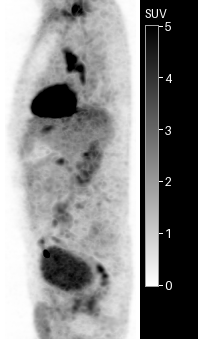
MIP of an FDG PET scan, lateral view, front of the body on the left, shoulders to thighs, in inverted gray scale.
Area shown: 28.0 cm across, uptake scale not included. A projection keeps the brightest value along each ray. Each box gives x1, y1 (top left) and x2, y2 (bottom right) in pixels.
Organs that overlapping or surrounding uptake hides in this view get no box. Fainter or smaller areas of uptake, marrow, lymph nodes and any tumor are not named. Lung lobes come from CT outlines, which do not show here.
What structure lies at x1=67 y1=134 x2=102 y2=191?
Kidney region, peak SUV 4.7 in this picture.
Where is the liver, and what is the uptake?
At x1=22 y1=99 x2=115 y2=174; projected value about SUV 2.5.
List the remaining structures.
Urinary bladder: x1=39 y1=248 x2=98 y2=296; peak over SUV 5, where the scale ends
Heart: x1=28 y1=65 x2=82 y2=119; peak over SUV 5, where the scale ends
A focus of increased uptake lies at the level of the lower neck, at x1=71 y1=0 x2=85 y2=17; peak over SUV 5, where the scale ends. Increased uptake at the level of the chest covers x1=61 y1=47 x2=85 y2=86 (peak over SUV 5, where the scale ends). Focal uptake at the level of the lower neck, at x1=83 y1=1 x2=89 y2=11: peak over SUV 5, where the scale ends. Focal uptake at the level of the lower neck or upper chest, at x1=59 y1=8 x2=75 y2=21: peak SUV 4.3 in this picture.
Further increased uptake at x1=96 y1=265 x2=106 y2=278 and x1=42 y1=249 x2=50 y2=258 (brightest of these: peak over SUV 5, where the scale ends) lies outside the named organs, though on this projection it may overlap them.